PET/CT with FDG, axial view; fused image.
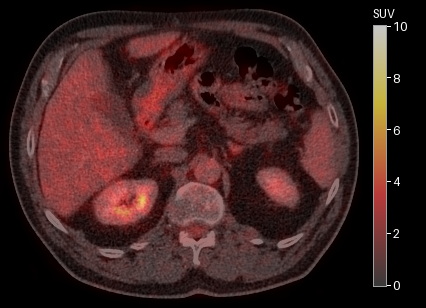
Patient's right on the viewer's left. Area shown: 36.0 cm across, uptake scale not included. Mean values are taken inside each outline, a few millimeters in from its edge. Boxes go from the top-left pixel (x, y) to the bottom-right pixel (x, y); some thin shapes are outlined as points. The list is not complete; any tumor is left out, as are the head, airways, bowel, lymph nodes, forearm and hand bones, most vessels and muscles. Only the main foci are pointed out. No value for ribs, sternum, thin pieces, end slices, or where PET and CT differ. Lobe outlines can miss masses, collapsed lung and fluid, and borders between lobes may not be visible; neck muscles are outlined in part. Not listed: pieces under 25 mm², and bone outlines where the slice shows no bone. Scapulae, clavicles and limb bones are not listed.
Abdominal level.
[{"structure": "left adrenal", "location": "(227, 141) to (247, 153)"}, {"structure": "right adrenal", "location": "(151, 159) to (160, 163)"}, {"structure": "gallbladder", "location": "(90, 93) to (132, 133)", "uptake": "mean SUV 1.5"}, {"structure": "left kidney", "location": "(256, 168) to (298, 206)", "uptake": "mean SUV 2.3"}, {"structure": "right kidney", "location": "(94, 179) to (158, 224)", "uptake": "mean SUV 3.2"}, {"structure": "liver", "location": "(37, 48) to (141, 217) and (125, 31) to (178, 58)", "uptake": "mean SUV 2.3"}, {"structure": "pancreas", "location": "(219, 114) to (287, 143) and (168, 99) to (190, 126)", "uptake": "mean SUV 1.2"}, {"structure": "spleen", "location": "(301, 111) to (335, 187)", "uptake": "mean SUV 1.8"}, {"structure": "stomach with its contents", "location": "(133, 41) to (209, 110)", "uptake": "mean SUV 2.1; within 1 cm of its outline or inside it: SUV up to 4.1 here"}, {"structure": "aorta", "location": "(194, 156) to (220, 183)", "uptake": "mean SUV 2.0"}, {"structure": "IVC", "location": "(154, 147) to (186, 161)", "uptake": "mean SUV 1.3"}, {"structure": "portal or splenic vein", "location": "(150, 118) to (196, 143)", "uptake": "mean SUV 1.7"}, {"structure": "left paraspinal muscles", "location": "(202, 241) to (277, 278)", "uptake": "mean SUV 0.7"}, {"structure": "right paraspinal muscles", "location": "(111, 244) to (189, 280)", "uptake": "mean SUV 0.6"}, {"structure": "vertebrae (parts of two levels)", "location": "(177, 182) to (221, 207) and (208, 231) to (213, 243) and (182, 238) to (210, 263)"}, {"structure": "right ribs", "location": "(27, 131) to (33, 158) and (47, 211) to (67, 232) and (131, 242) to (147, 249) and (100, 250) to (123, 257)"}, {"structure": "left ribs", "location": "(305, 68) to (312, 80) and (328, 105) to (337, 126) and (325, 179) to (338, 204) and (278, 235) to (301, 247) and (250, 239) to (261, 243)"}]
Increased uptake in or close to the right kidney lies at (113, 205) to (131, 217) and (136, 192) to (146, 208); brightest of these: SUV up to 6.4 here.